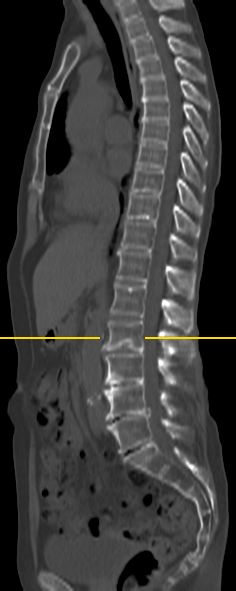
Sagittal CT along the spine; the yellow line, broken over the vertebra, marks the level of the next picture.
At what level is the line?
Level: L2.
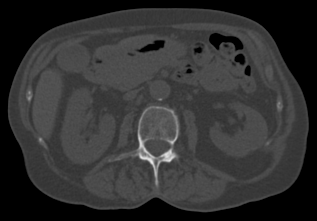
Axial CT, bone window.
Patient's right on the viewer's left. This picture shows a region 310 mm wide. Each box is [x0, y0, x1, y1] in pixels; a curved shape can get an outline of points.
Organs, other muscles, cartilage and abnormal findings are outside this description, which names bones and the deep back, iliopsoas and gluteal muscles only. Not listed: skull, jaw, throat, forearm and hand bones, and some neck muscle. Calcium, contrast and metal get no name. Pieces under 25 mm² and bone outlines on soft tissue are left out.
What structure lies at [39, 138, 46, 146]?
Right 11th rib.
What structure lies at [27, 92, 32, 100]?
Right 10th rib.
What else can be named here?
Right psoas: [119, 115, 131, 143]
Left deep back muscles: [162, 166, 221, 199]
L2 vertebra: outline 150,106 172,109 179,126 178,137 172,144 162,139 148,139 142,143 153,157 170,149 178,157 158,164 156,185 153,168 147,160 138,156 114,160 139,147 137,125 142,112
Right deep back muscles: [87, 164, 152, 199]
Left psoas: [184, 113, 195, 148]